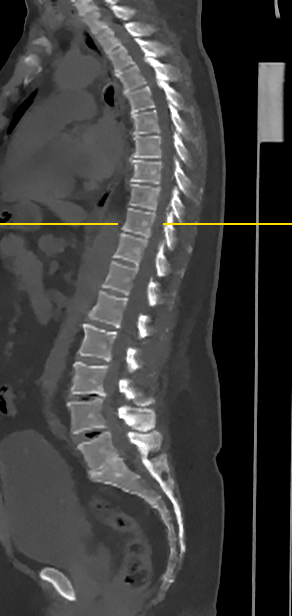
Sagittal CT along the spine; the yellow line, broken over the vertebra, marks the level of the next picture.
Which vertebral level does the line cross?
The line crosses the T10 vertebral body.
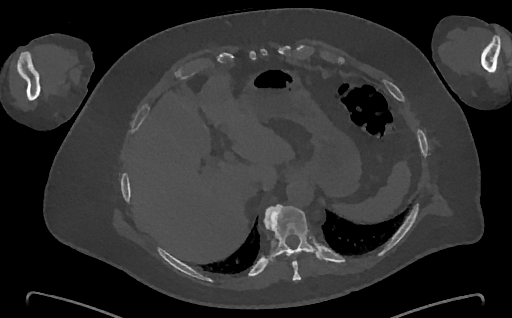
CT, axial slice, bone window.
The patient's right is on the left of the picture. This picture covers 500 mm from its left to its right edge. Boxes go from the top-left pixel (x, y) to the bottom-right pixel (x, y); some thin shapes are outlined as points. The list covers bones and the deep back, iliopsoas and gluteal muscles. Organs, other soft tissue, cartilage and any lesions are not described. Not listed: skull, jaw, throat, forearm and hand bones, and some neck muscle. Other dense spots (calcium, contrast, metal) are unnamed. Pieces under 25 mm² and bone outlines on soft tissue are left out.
| Structure | Location |
|---|---|
| part of T9 | (293, 262) to (300, 280) |
| T10 vertebra | (265, 204) to (321, 263) |
| left 7th rib | (383, 80) to (404, 101) |
| left 8th rib | (417, 130) to (427, 158) |
| left 9th rib | outline (417, 203) (416, 216) (407, 232) (390, 249) (382, 255) (378, 255) (385, 249) (401, 225) (405, 223) |
| left 10th rib | outline (310, 235) (342, 257) (344, 261) (337, 262) (322, 258) (309, 239) |
| right 7th rib | (131, 105) to (148, 132) |
| right 8th rib | (121, 173) to (130, 202) |
| right 9th rib | outline (158, 247) (201, 276) (208, 277) (214, 282) (189, 275) (172, 266) (160, 255) |
| right 10th rib | (248, 239) to (275, 275) |
| left humerus | (480, 33) to (501, 72) |
| right humerus | (17, 50) to (40, 100) |
| left deep back muscles | (300, 256) to (340, 276) |
| right deep back muscles | (255, 259) to (291, 284) |